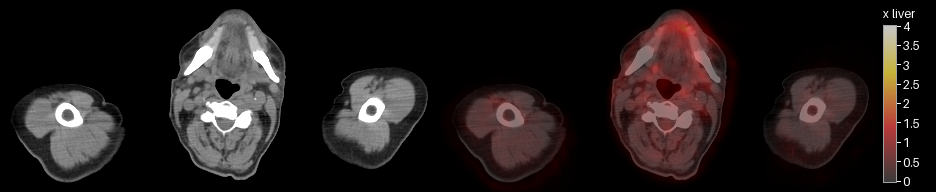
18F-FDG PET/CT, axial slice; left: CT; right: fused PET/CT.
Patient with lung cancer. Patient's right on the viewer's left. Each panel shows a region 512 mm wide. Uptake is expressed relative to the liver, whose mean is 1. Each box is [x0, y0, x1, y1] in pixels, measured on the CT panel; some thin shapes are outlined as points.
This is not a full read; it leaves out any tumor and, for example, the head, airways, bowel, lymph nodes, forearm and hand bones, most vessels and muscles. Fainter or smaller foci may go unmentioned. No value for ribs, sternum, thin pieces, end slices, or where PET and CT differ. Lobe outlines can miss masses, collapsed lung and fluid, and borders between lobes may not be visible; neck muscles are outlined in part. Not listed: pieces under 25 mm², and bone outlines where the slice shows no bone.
Level of the middle cervical spine.
[{"structure": "left humerus", "location": "[359, 97, 384, 121]", "uptake": "mean uptake 0.4 times the liver's"}, {"structure": "right humerus", "location": "[55, 102, 81, 126]", "uptake": "mean uptake 0.3 times the liver's"}, {"structure": "cervical vertebrae (parts of two levels)", "location": "[215, 101, 235, 118] and outline 207,103 214,103 219,113 218,116 213,116 216,125 222,131 228,131 222,132 212,121 204,121 201,118 206,112 211,114 214,113 214,110 and [232, 111, 250, 128] and [236, 113, 244, 120]"}]
Focal uptake at the level of the middle of the neck, over 4 cm in front of the spine, at [235, 23, 250, 34]: peak uptake 1.7 times the liver's mean.